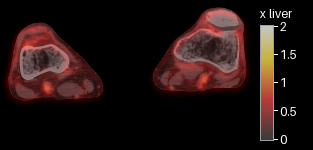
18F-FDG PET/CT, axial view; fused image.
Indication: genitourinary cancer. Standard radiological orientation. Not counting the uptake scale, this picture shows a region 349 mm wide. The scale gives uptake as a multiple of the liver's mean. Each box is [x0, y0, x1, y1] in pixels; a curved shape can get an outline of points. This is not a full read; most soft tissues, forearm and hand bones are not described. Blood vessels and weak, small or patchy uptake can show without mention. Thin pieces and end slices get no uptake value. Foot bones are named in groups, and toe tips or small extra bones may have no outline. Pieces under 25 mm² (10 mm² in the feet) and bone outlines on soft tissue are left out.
Thighs.
| Structure | Location | Uptake |
|---|---|---|
| left femur | [174, 28, 238, 73] | mean uptake 0.1 times the liver's |
| right femur | [20, 44, 69, 79] | mean uptake 0.2 times the liver's |
| left patella | [206, 10, 238, 26] | mean uptake 0.2 times the liver's |